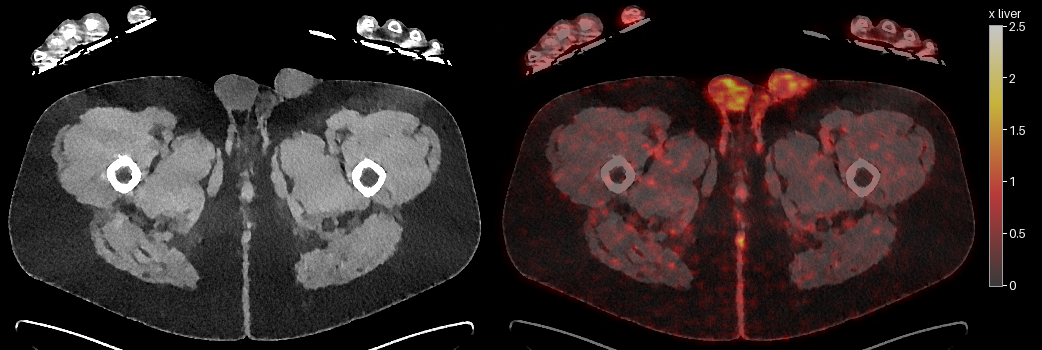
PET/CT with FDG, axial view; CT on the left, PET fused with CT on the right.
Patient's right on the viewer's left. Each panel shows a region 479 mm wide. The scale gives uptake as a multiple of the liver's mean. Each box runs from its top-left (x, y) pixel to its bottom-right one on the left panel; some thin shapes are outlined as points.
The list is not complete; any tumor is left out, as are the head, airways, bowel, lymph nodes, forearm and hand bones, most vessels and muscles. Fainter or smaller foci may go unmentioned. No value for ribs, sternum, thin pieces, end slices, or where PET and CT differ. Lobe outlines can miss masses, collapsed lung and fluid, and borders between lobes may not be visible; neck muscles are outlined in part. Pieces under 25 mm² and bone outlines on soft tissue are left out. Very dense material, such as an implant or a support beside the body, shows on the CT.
Upper thighs.
The left gluteus maximus is at (301, 214) to (397, 286), about 0.2 x liver. Right gluteus maximus, (97, 216) to (193, 283), about 0.2 x liver. The left femur is at (352, 157) to (387, 195), about 0.2 x liver. The right femur is at (106, 155) to (141, 192), about 0.2 x liver.